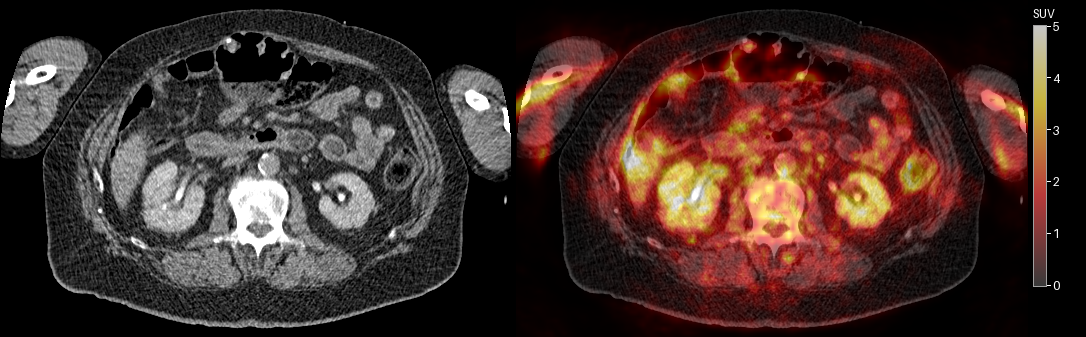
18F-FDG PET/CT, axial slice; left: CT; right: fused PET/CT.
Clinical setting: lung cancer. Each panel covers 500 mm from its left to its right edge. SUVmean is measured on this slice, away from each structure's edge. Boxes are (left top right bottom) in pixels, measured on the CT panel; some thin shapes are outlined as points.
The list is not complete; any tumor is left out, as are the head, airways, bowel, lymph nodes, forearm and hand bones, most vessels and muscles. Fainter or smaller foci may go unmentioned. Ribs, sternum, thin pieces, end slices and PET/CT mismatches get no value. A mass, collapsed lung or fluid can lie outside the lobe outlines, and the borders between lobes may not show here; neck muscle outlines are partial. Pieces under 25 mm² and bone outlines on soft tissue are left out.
Abdominal level.
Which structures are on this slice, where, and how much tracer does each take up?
Left kidney (318 173 374 227): mean SUV 3.5, above the liver. The right kidney is at (143 160 203 230), mean SUV 3.6, above the liver. Liver (111 134 145 207): mean SUV 2.7 outside the focus. The aorta is at (258 153 279 173), mean SUV 2.7, similar to the liver. IVC at (224 154 243 166). Left paraspinal muscles (264 245 347 287): mean SUV 1.3. Right paraspinal muscles (167 245 251 284): mean SUV 1.2. The left psoas muscle is at (291 191 307 232), mean SUV 1.3. Right psoas muscle (212 193 228 230): mean SUV 2.4. Vertebra (215 182 294 255): mean SUV 2.9. Right ribs at (95 176 102 189) and (131 237 143 247).
Increased uptake in or close to the left kidney lies at (340 208 350 216), (347 177 353 189) and (355 191 361 201); highest among them: SUV up to 4.8 here. Increased uptake in or close to the right kidney lies at (144 177 194 213); peak above the display maximum of SUV 5.
There is a focus of increased uptake at the edge of the liver (peak above the display maximum of SUV 5), at (106 140 131 173). Focal uptake in or next to an elbow, forearm or hand, at (7 84 34 101): SUV up to 4.3 here.
Further areas of uptake in the abdomen or pelvis: (388 161 397 187) and (196 170 206 172); highest among them: peak above the display maximum of SUV 5.